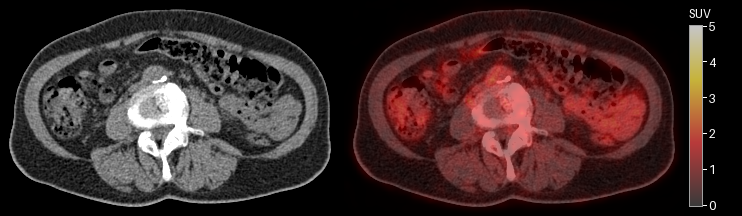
[18F]FDG PET/CT, axial view; left: CT; right: fused PET/CT.
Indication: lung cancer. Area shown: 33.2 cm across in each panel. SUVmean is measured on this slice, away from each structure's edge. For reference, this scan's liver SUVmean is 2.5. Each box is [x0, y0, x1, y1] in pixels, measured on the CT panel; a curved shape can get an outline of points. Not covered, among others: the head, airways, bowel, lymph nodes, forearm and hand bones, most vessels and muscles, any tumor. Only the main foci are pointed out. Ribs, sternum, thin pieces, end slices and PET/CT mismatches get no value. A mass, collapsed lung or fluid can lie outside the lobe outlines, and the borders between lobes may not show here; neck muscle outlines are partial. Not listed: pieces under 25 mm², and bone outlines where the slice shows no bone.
Abdomen.
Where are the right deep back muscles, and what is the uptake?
At [99, 151, 159, 189]; SUVmean about 0.8.
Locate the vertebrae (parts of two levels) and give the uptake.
At [156, 84, 202, 146] and [128, 107, 150, 126] and [137, 131, 150, 146] and outline 168,136 175,137 179,144 165,156 170,173 169,180 165,180 162,156 145,152 142,145 146,139 150,139 159,154 165,149; SUVmean about 1.4.
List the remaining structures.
Aorta: [143, 65, 165, 81]; SUVmean about 1.8, below the liver
Left deep back muscles: [174, 141, 232, 187]; SUVmean about 0.8
Left psoas: [186, 90, 219, 130]; SUVmean about 0.9
Right psoas: [106, 104, 129, 140]; SUVmean about 0.8